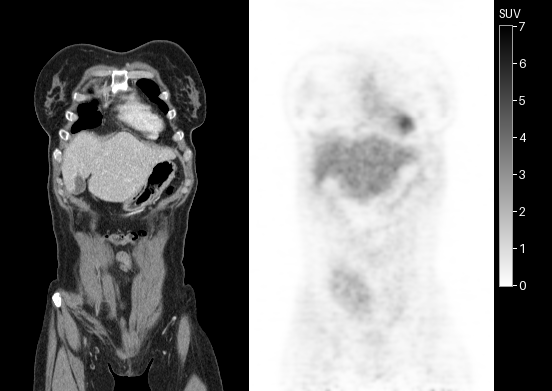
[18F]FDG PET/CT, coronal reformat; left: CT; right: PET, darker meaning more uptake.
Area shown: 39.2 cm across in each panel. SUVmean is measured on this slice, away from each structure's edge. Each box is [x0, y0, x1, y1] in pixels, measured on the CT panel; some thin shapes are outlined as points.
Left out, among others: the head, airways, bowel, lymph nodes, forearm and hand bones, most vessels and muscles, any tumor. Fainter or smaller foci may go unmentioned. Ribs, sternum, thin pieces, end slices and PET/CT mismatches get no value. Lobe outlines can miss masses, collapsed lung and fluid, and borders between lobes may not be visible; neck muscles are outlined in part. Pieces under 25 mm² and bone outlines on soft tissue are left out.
The plane lies in the front part of the trunk.
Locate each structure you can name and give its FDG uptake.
The gallbladder is at [74, 175, 85, 192], mean SUV 0.8, well below the liver. Liver [62, 131, 174, 201]: mean SUV 2.6. Middle lobe of the right lung: [71, 100, 101, 132] and [88, 89, 92, 92]. The upper lobe of the left lung is at outline 141,78 151,80 157,85 159,89 157,96 166,104 166,112 163,111 158,103 151,100 137,84 137,80. Stomach with its contents [121, 159, 175, 210]: mean SUV 0.9, well below the liver. Heart muscle [154, 116, 164, 130]: SUV up to 4.6 here. Right ventricle, [118, 93, 157, 137], mean SUV 1.9, below the liver. Right external iliac or femoral artery: [84, 338, 86, 345]. The right iliopsoas muscle is at [63, 312, 78, 349], mean SUV 0.7. Right iliac bone: [52, 292, 59, 306]. Sternum: [112, 70, 126, 92]. Right ribs: [65, 111, 72, 118] and [59, 129, 67, 139] and [54, 149, 59, 155]. Left ribs at [163, 91, 167, 98] and [168, 109, 175, 117] and [177, 131, 182, 139].